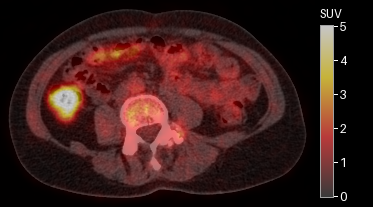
PET/CT with FDG, transverse slice; PET fused with CT.
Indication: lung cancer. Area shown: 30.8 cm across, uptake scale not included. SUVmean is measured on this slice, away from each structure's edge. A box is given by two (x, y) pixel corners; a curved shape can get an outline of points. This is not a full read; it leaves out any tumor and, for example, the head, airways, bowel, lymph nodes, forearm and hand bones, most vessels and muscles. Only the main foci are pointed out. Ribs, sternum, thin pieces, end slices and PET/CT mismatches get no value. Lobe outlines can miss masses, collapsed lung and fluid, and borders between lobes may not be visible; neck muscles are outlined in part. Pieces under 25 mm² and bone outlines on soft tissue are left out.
Abdomen.
Structures:
Aorta: (131, 78)-(143, 91)
Inferior vena cava: (115, 84)-(131, 99)
Left deep back muscles: (163, 140)-(214, 179); SUVmean 0.7
Right deep back muscles: (95, 153)-(150, 183); SUVmean 0.6
Left psoas: (164, 89)-(200, 125); SUVmean 0.8
Right psoas: (95, 106)-(120, 142); SUVmean 0.9
Vertebrae (parts of two levels): (120, 95)-(182, 152) and (129, 143)-(136, 152) and (152, 160)-(159, 168); SUVmean 2.1
There is also increased uptake at (52, 90)-(77, 113) (peak above SUV 5, the top of the scale), outside the named organs.